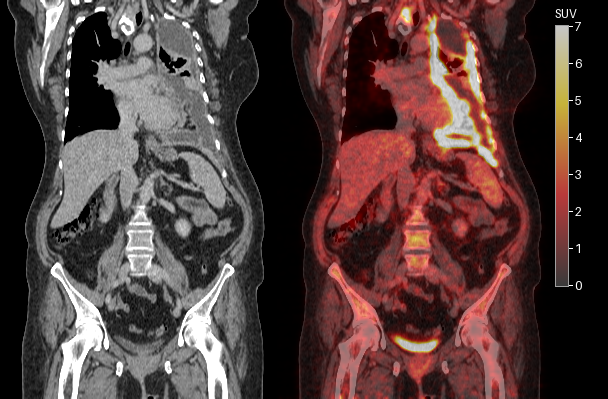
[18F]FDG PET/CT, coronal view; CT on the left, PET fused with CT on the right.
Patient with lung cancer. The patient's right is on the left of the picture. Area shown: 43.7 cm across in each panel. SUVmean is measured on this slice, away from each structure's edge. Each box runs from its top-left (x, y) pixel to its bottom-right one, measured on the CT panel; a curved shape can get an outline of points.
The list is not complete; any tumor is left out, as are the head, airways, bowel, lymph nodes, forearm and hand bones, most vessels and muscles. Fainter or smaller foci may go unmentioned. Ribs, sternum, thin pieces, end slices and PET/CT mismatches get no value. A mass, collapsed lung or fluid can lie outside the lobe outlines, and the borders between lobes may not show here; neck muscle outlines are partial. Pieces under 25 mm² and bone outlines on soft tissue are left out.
The plane lies in the middle of the trunk.
[{"structure": "left adrenal gland", "location": "(159, 176) to (170, 194)"}, {"structure": "urinary bladder", "location": "(115, 335) to (162, 353)", "uptake": "peak above SUV 7, the top of the scale"}, {"structure": "left kidney", "location": "(174, 219) to (189, 235)"}, {"structure": "right kidney", "location": "(100, 212) to (109, 220)"}, {"structure": "liver", "location": "(51, 129) to (137, 228)", "uptake": "SUVmean 2.2"}, {"structure": "right lower lobe", "location": "(65, 94) to (118, 141)", "uptake": "SUVmean 0.4"}, {"structure": "right middle lobe", "location": "(69, 79) to (109, 102) and (69, 107) to (73, 110)", "uptake": "SUVmean 0.7"}, {"structure": "left upper lobe", "location": "outline (161, 51) (168, 54) (169, 57) (172, 58) (172, 62) (175, 62) (177, 58) (180, 58) (182, 62) (185, 61) (181, 66) (172, 65) (171, 66) (174, 71) (172, 72) (168, 62) (161, 55) and (179, 71) to (189, 76)"}, {"structure": "right upper lobe", "location": "(69, 13) to (120, 81)", "uptake": "SUVmean 0.5"}, {"structure": "spleen", "location": "(179, 152) to (224, 207)", "uptake": "SUVmean 2.7"}, {"structure": "stomach", "location": "(151, 146) to (176, 162)", "uptake": "SUVmean 2.5; within 1 cm of its outline or inside it: peak above SUV 7, the top of the scale"}, {"structure": "myocardium", "location": "(144, 94) to (179, 130)", "uptake": "SUVmean 4.6"}, {"structure": "left atrium", "location": "(116, 79) to (154, 119)", "uptake": "SUVmean 1.7"}, {"structure": "right atrium", "location": "(116, 101) to (133, 121)", "uptake": "SUVmean 1.5"}, {"structure": "left ventricle", "location": "(148, 97) to (168, 123)", "uptake": "SUVmean 2.6"}, {"structure": "aorta", "location": "(133, 34) to (151, 51) and (140, 178) to (153, 201)", "uptake": "SUVmean 1.9"}, {"structure": "left iliac artery", "location": "(154, 264) to (168, 282) and (176, 298) to (181, 308)"}, {"structure": "right iliac artery", "location": "(112, 279) to (120, 286) and (105, 294) to (109, 302)"}, {"structure": "left iliac vein", "location": "(148, 264) to (160, 282)"}, {"structure": "left external iliac vein", "location": "(172, 307) to (180, 317)"}, {"structure": "right iliac vein", "location": "(119, 260) to (129, 278) and (108, 300) to (114, 310)", "uptake": "SUVmean 1.1"}, {"structure": "inferior vena cava", "location": "(119, 165) to (137, 209) and (118, 116) to (137, 139)", "uptake": "SUVmean 1.6"}, {"structure": "portal and splenic vein", "location": "outline (165, 174) (167, 174) (168, 176) (173, 176) (177, 180) (181, 180) (186, 184) (192, 184) (196, 188) (188, 188) (187, 186) (182, 186) (181, 184) (171, 181) (170, 179) (166, 179)"}, {"structure": "pulmonary artery", "location": "(103, 56) to (150, 80)", "uptake": "SUVmean 1.4"}, {"structure": "left gluteus medius", "location": "(225, 279) to (242, 327)", "uptake": "SUVmean 1.0"}, {"structure": "right gluteus medius", "location": "(41, 283) to (61, 334)", "uptake": "SUVmean 1.0"}, {"structure": "left gluteus minimus", "location": "(213, 285) to (227, 331)", "uptake": "SUVmean 0.9"}, {"structure": "right gluteus minimus", "location": "(57, 281) to (73, 331)", "uptake": "SUVmean 1.1"}, {"structure": "left iliopsoas", "location": "outline (161, 245) (168, 249) (174, 259) (180, 262) (190, 290) (204, 287) (220, 270) (217, 284) (188, 308) (183, 306) (159, 261)", "uptake": "SUVmean 1.3"}, {"structure": "right iliopsoas", "location": "outline (119, 230) (121, 232) (121, 259) (113, 284) (104, 292) (99, 304) (93, 304) (70, 284) (68, 277) (72, 277) (87, 287) (95, 288) (98, 282) (101, 257) (113, 243)", "uptake": "SUVmean 1.2"}, {"structure": "left ilium and acetabulum", "location": "outline (226, 262) (232, 266) (232, 272) (224, 279) (218, 290) (218, 295) (210, 307) (209, 323) (207, 325) (202, 323) (191, 325) (183, 335) (182, 346) (179, 346) (177, 342) (179, 340) (179, 332) (187, 311) (217, 284)", "uptake": "SUVmean 2.2"}, {"structure": "left inferior pubic (ischiopubic) ramus", "location": "(165, 360) to (171, 374)"}, {"structure": "right ilium and acetabulum", "location": "outline (55, 262) (59, 262) (61, 271) (68, 282) (97, 309) (106, 333) (106, 349) (95, 329) (92, 327) (77, 327) (76, 307) (60, 279) (50, 272)", "uptake": "SUVmean 2.4"}, {"structure": "right inferior pubic (ischiopubic) ramus and ischium", "location": "(116, 362) to (121, 376)"}, {"structure": "right clavicle", "location": "(84, 0) to (90, 1)"}, {"structure": "left femur", "location": "(184, 322) to (226, 398)", "uptake": "SUVmean 1.6"}, {"structure": "right femur", "location": "(58, 322) to (101, 398)", "uptake": "SUVmean 1.5"}, {"structure": "left humerus", "location": "(210, 0) to (221, 3)"}, {"structure": "right humerus", "location": "(40, 0) to (60, 10)", "uptake": "SUVmean 1.2"}, {"structure": "right scapula", "location": "outline (61, 0) (63, 6) (59, 18) (53, 31) (50, 32) (46, 39) (48, 48) (43, 62) (41, 83) (40, 66) (44, 55) (46, 11) (59, 6) and (71, 0) to (78, 5)", "uptake": "SUVmean 1.9"}, {"structure": "vertebrae (parts of three levels)", "location": "(129, 206) to (150, 224) and (126, 230) to (153, 250) and (127, 255) to (151, 274)", "uptake": "SUVmean 3.4"}, {"structure": "right ribs", "location": "(94, 7) to (103, 12) and (76, 17) to (83, 23) and (69, 26) to (73, 33) and (67, 37) to (71, 44) and (67, 52) to (70, 59) and (65, 69) to (68, 78) and (65, 88) to (67, 96) and (65, 107) to (67, 115) and (62, 131) to (64, 139) and (58, 161) to (61, 168)"}, {"structure": "left ribs", "location": "(164, 13) to (173, 20) and (183, 22) to (188, 27) and (193, 32) to (198, 38) and (196, 45) to (199, 51) and (197, 58) to (201, 66) and (200, 73) to (203, 81) and (204, 92) to (207, 102) and (208, 116) to (212, 123) and (216, 140) to (218, 149) and (222, 170) to (224, 175)"}]
An area of increased uptake lies in the chest, left of the midline, covering (147, 13) to (220, 166); peak above SUV 7, the top of the scale. Increased uptake in the chest, left of the midline, next to the left upper lobe covers (172, 34) to (209, 123) (peak above SUV 7, the top of the scale). Focal uptake in the lower neck or upper chest, near the midline, at (122, 6) to (135, 23): peak above SUV 7, the top of the scale.